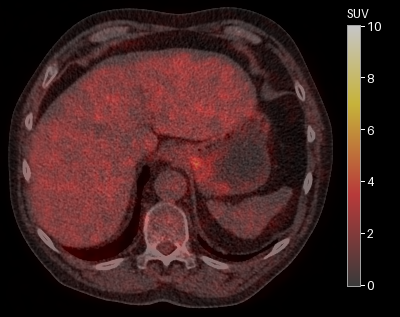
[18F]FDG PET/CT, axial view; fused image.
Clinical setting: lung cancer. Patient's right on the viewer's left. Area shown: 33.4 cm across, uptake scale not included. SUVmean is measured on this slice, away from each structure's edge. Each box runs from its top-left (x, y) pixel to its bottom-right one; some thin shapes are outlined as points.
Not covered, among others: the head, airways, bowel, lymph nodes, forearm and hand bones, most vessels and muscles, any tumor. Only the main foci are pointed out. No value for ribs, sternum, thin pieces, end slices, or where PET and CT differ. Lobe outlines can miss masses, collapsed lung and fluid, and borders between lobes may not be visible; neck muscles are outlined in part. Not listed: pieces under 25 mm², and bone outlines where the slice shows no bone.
Level of the lung bases and upper abdomen.
[{"structure": "liver", "location": "(29, 46) to (254, 245)", "uptake": "SUVmean 2.0"}, {"structure": "left lower lobe", "location": "(198, 237) to (225, 256) and (227, 254) to (252, 259)"}, {"structure": "right lower lobe", "location": "outline (136, 207) (137, 230) (128, 246) (120, 252) (98, 259) (79, 258) (70, 252) (75, 248) (111, 244) (129, 227) and (138, 168) to (148, 192)"}, {"structure": "spleen", "location": "(206, 187) to (289, 238)", "uptake": "SUVmean 1.2, below the liver"}, {"structure": "stomach", "location": "(183, 113) to (269, 196)", "uptake": "SUVmean 1.1; within 1 cm of its outline or inside it: peak SUV 4.4 in this picture"}, {"structure": "aorta", "location": "(153, 170) to (186, 201)", "uptake": "SUVmean 1.4, below the liver"}, {"structure": "inferior vena cava", "location": "(131, 145) to (148, 159)"}, {"structure": "left deep back muscles", "location": "(172, 265) to (234, 293)", "uptake": "SUVmean 0.9"}, {"structure": "right deep back muscles", "location": "(96, 265) to (160, 289)", "uptake": "SUVmean 0.8"}, {"structure": "vertebra", "location": "(138, 203) to (194, 269)", "uptake": "SUVmean 1.5"}, {"structure": "right ribs", "location": "(43, 67) to (55, 87) and (26, 114) to (31, 129) and (23, 160) to (30, 181) and (38, 229) to (58, 252) and (94, 259) to (123, 269)"}, {"structure": "left ribs", "location": "(295, 82) to (305, 101) and (307, 126) to (314, 141) and (304, 173) to (311, 193) and (264, 238) to (288, 258) and (201, 256) to (228, 268)"}]